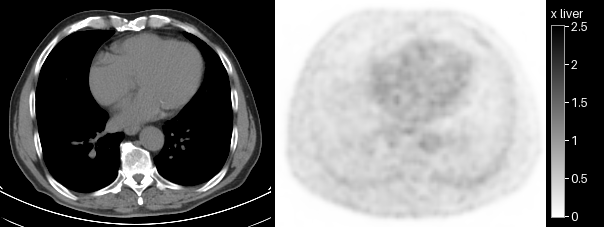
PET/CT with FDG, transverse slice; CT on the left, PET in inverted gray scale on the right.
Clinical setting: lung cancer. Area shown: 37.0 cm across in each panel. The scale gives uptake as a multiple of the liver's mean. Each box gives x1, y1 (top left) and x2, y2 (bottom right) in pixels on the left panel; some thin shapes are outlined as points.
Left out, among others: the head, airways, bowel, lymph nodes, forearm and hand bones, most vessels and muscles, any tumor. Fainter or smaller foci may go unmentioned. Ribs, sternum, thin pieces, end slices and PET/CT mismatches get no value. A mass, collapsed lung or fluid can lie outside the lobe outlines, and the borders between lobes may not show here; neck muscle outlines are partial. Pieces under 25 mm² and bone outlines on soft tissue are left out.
Chest.
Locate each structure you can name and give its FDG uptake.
[{"structure": "left lower lobe", "location": "x1=154 y1=113 x2=232 y2=185", "uptake": "mean uptake 0.4 times the liver's"}, {"structure": "right lower lobe", "location": "x1=41 y1=109 x2=123 y2=191", "uptake": "mean uptake 0.5 times the liver's"}, {"structure": "right middle lobe", "location": "x1=35 y1=30 x2=113 y2=140", "uptake": "mean uptake 0.3 times the liver's"}, {"structure": "left upper lobe", "location": "x1=180 y1=32 x2=232 y2=119", "uptake": "mean uptake 0.2 times the liver's"}, {"structure": "myocardium", "location": "outline 175,42 192,45 201,57 203,69 199,87 193,98 180,110 170,113 165,109 179,101 193,83 195,61 191,53 183,48 177,48 163,59 153,73 138,83 137,79 159,51", "uptake": "mean uptake 0.6 times the liver's"}, {"structure": "left atrium", "location": "x1=115 y1=90 x2=163 y2=127", "uptake": "mean uptake 0.7 times the liver's"}, {"structure": "right atrium", "location": "x1=88 y1=56 x2=134 y2=106", "uptake": "mean uptake 0.7 times the liver's"}, {"structure": "left ventricle", "location": "x1=139 y1=49 x2=194 y2=108", "uptake": "mean uptake 0.7 times the liver's"}, {"structure": "right ventricle", "location": "x1=112 y1=33 x2=174 y2=79", "uptake": "mean uptake 0.6 times the liver's"}, {"structure": "aorta", "location": "x1=139 y1=127 x2=164 y2=150", "uptake": "mean uptake 0.7 times the liver's"}, {"structure": "left deep back muscles", "location": "x1=144 y1=188 x2=182 y2=206", "uptake": "mean uptake 0.4 times the liver's"}, {"structure": "right deep back muscles", "location": "x1=98 y1=189 x2=135 y2=207", "uptake": "mean uptake 0.4 times the liver's"}, {"structure": "sternum", "location": "x1=120 y1=20 x2=139 y2=30"}, {"structure": "vertebrae (parts of three levels)", "location": "x1=122 y1=145 x2=151 y2=183 and x1=127 y1=181 x2=150 y2=195 and x1=138 y1=198 x2=141 y2=203"}, {"structure": "right ribs", "location": "outline 55,38 53,46 46,55 38,72 35,73 35,68 41,54 and x1=30 y1=93 x2=34 y2=117 and x1=35 y1=134 x2=41 y2=157 and outline 119,171 121,171 124,176 122,181 118,182 108,192 97,194 98,191 109,186 115,181 118,177 and outline 50,180 56,182 76,198 72,199 61,193 51,184"}, {"structure": "left ribs", "location": "x1=220 y1=55 x2=231 y2=73 and x1=231 y1=91 x2=237 y2=110 and x1=231 y1=129 x2=236 y2=150 and outline 152,168 155,168 160,177 176,185 177,188 166,187 157,181 150,175 and outline 222,171 225,171 224,174 214,185 206,190 198,191"}]